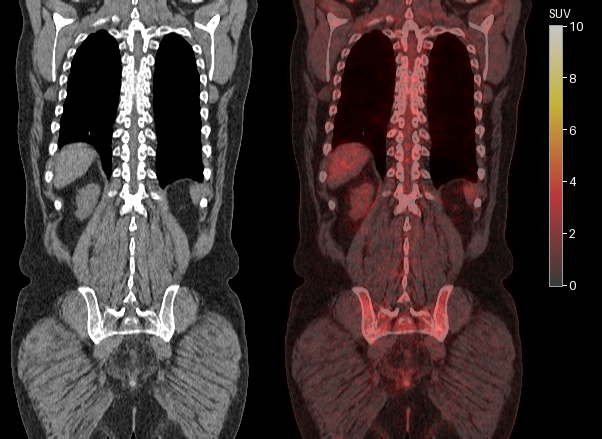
PET/CT with FDG, coronal slice; left: CT; right: fused PET/CT.
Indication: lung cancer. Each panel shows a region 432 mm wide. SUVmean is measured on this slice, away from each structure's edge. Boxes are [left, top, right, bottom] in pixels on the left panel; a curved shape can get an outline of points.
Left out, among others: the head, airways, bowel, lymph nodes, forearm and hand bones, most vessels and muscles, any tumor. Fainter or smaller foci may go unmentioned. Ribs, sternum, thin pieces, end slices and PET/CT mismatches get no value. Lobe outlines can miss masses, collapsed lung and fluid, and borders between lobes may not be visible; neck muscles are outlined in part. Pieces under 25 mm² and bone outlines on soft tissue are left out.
The plane lies in the back part of the trunk.
[{"structure": "right kidney", "location": "[74, 182, 100, 218]", "uptake": "SUVmean 2.0"}, {"structure": "liver", "location": "[53, 143, 95, 187]", "uptake": "SUVmean 2.1"}, {"structure": "left lower lobe", "location": "[153, 51, 202, 185]", "uptake": "SUVmean 0.5"}, {"structure": "right lower lobe", "location": "[57, 68, 120, 177]", "uptake": "SUVmean 0.6"}, {"structure": "left upper lobe", "location": "[158, 32, 193, 55]", "uptake": "SUVmean 0.6"}, {"structure": "right upper lobe", "location": "[71, 30, 120, 72]", "uptake": "SUVmean 0.6"}, {"structure": "spleen", "location": "[189, 184, 200, 203]"}, {"structure": "left deep back muscles", "location": "[135, 208, 171, 303] and [139, 0, 155, 25]", "uptake": "SUVmean 1.0"}, {"structure": "right deep back muscles", "location": "[92, 212, 128, 303] and [113, 0, 130, 25]", "uptake": "SUVmean 1.0"}, {"structure": "left gluteus maximus", "location": "[159, 313, 237, 438]", "uptake": "SUVmean 0.8"}, {"structure": "right gluteus maximus", "location": "[22, 319, 110, 438]", "uptake": "SUVmean 0.8"}, {"structure": "left gluteus medius", "location": "[175, 287, 199, 327]", "uptake": "SUVmean 0.8"}, {"structure": "right gluteus medius", "location": "[60, 289, 86, 331]", "uptake": "SUVmean 1.0"}, {"structure": "left ilium", "location": "[159, 285, 178, 340]", "uptake": "SUVmean 3.1"}, {"structure": "right ilium", "location": "[77, 287, 101, 342]", "uptake": "SUVmean 2.8"}, {"structure": "sacrum", "location": "[101, 308, 123, 337] and [135, 308, 159, 335] and [119, 317, 141, 333]", "uptake": "SUVmean 2.7"}, {"structure": "left clavicle", "location": "[193, 0, 201, 1]"}, {"structure": "left scapula", "location": "outline 217,13 218,22 212,34 213,67 210,78 210,34 197,27 194,23 206,24", "uptake": "SUVmean 1.7"}, {"structure": "right scapula", "location": "outline 55,11 56,11 56,12 58,13 59,15 61,15 62,17 64,17 65,19 73,19 73,20 72,20 70,23 67,23 66,25 63,25 62,27 60,27 58,30 58,33 56,34 56,38 55,39 55,44 54,45 54,80 53,82 52,80 52,54 53,53 53,49 54,48 54,41 55,40 55,36 56,35 56,28 55,27 55,23 54,22 54,13", "uptake": "SUVmean 1.8"}, {"structure": "vertebrae (parts of 19 levels)", "location": "[132, 0, 136, 5] and [131, 8, 138, 18] and [112, 15, 118, 23] and [128, 21, 144, 29] and [141, 26, 156, 38] and [119, 30, 132, 40] and [127, 39, 132, 52] and [143, 39, 148, 52] and [126, 56, 132, 70] and [139, 58, 146, 72] and [124, 71, 145, 87] and [123, 86, 144, 102] and [123, 103, 132, 115] and [137, 103, 144, 115] and [124, 118, 130, 127] and [138, 118, 143, 127] and [121, 131, 128, 142] and [138, 131, 144, 142] and [121, 144, 128, 160] and [138, 144, 146, 158] and [123, 163, 128, 179] and [137, 163, 145, 177] and [119, 184, 146, 211] and [125, 201, 126, 211] and [119, 204, 123, 215] and [141, 204, 146, 215] and [129, 218, 136, 230] and [130, 238, 134, 254] and [130, 257, 134, 273] and [128, 276, 132, 288] and [123, 291, 134, 301]", "uptake": "SUVmean 2.3"}, {"structure": "right ribs", "location": "[93, 19, 104, 25] and [109, 30, 118, 37] and [74, 34, 86, 42] and [119, 41, 125, 48] and [67, 49, 75, 57] and [121, 53, 127, 63] and [63, 62, 68, 70] and [122, 66, 125, 76] and [60, 75, 65, 85] and [121, 83, 124, 91] and [59, 90, 65, 100] and [119, 96, 123, 108] and [55, 107, 61, 115] and [116, 111, 123, 123] and [51, 122, 58, 132] and [113, 128, 120, 136] and [49, 143, 56, 155] and [113, 146, 119, 155] and [113, 169, 120, 175] and [45, 171, 51, 181] and [54, 201, 59, 209]"}, {"structure": "left ribs", "location": "[157, 26, 171, 35] and [174, 28, 190, 37] and [149, 41, 157, 48] and [193, 45, 200, 53] and [147, 54, 153, 67] and [196, 60, 203, 68] and [145, 68, 150, 80] and [200, 75, 206, 85] and [144, 83, 148, 95] and [200, 92, 207, 102] and [144, 96, 149, 110] and [200, 109, 207, 119] and [144, 111, 151, 123] and [202, 126, 209, 138] and [145, 128, 153, 138] and [203, 144, 209, 155] and [147, 146, 154, 155] and [204, 169, 209, 179] and [147, 169, 155, 177] and [201, 199, 206, 205]"}]